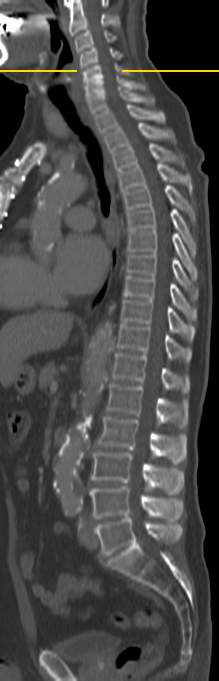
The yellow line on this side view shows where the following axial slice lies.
The line runs through the body of C5.
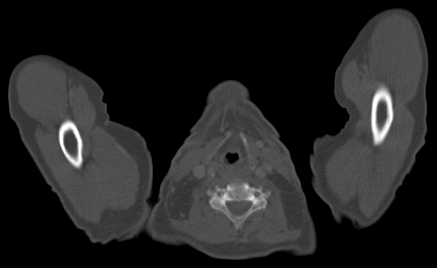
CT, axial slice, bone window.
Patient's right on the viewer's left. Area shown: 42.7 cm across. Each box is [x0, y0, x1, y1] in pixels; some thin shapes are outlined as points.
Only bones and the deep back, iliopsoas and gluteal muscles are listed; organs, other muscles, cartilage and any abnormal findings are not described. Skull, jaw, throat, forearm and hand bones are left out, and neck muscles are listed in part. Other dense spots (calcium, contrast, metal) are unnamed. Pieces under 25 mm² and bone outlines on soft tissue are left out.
| Structure | Location |
|---|---|
| C5 vertebra | [207, 183, 270, 227] |
| left humerus | [371, 82, 393, 146] |
| right humerus | [58, 118, 83, 169] |
| left deep back muscles (part) | [248, 219, 259, 232] |
| right deep back muscles (part) | [213, 223, 221, 230] |